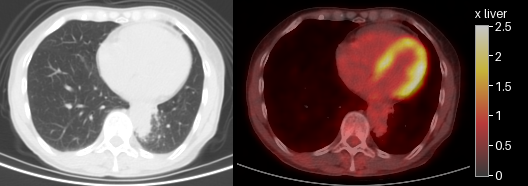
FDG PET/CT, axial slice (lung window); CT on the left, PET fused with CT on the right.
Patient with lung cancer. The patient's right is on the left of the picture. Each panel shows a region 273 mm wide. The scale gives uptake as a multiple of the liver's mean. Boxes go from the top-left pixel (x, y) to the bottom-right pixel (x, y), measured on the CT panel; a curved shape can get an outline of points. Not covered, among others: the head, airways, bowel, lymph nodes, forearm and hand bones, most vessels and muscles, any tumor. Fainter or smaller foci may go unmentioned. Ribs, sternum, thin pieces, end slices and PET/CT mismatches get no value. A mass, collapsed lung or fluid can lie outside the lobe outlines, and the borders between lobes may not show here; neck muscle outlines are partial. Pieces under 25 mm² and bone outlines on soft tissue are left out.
Thoracic level.
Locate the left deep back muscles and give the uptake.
At (119, 155) to (156, 170); mean uptake 0.5 times the liver's.
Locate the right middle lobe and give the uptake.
At (35, 19) to (119, 72); mean uptake 0.2 times the liver's.
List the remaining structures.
Vertebrae (parts of two levels): (95, 112) to (137, 157) and (113, 160) to (116, 170); mean uptake 0.7 times the liver's
Left ribs: (179, 23) to (194, 40) and (203, 62) to (209, 76) and (202, 89) to (206, 104) and (193, 114) to (199, 132) and (168, 145) to (184, 159) and (140, 150) to (153, 157)
Left upper lobe: outline (174, 26) (192, 41) (200, 55) (203, 71) (201, 89) (181, 91) (191, 74) (192, 54) (181, 32)
Left atrium: (126, 77) to (156, 98); mean uptake 0.8 times the liver's
Right atrium: (97, 41) to (133, 89); mean uptake 0.7 times the liver's
Aorta: (130, 105) to (150, 130)
Left ventricle: (138, 44) to (184, 93); mean uptake 1.0 times the liver's
Left lower lobe: (135, 89) to (202, 153); mean uptake 0.3 times the liver's
Right deep back muscles: (77, 153) to (111, 167); mean uptake 0.4 times the liver's
Right lower lobe: (26, 49) to (129, 152); mean uptake 0.2 times the liver's
Right ribs: (46, 21) to (61, 34) and (23, 53) to (30, 67) and (22, 79) to (25, 92) and (25, 104) to (29, 117) and (38, 139) to (51, 152) and (76, 147) to (91, 154)
Right ventricle: (117, 25) to (172, 66); mean uptake 0.7 times the liver's
Myocardium: outline (171, 38) (177, 38) (186, 44) (190, 57) (189, 67) (183, 81) (171, 94) (158, 96) (157, 94) (170, 87) (179, 77) (185, 60) (182, 48) (176, 43) (171, 44) (153, 60) (143, 64) (137, 72) (135, 66) (153, 48); peak uptake 2.4 times the liver's mean